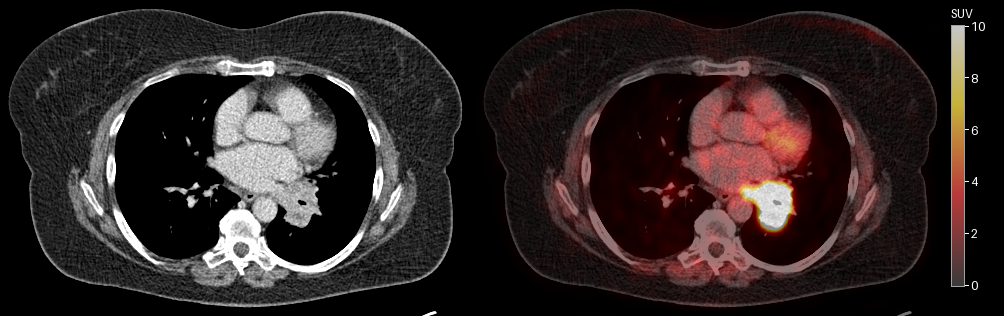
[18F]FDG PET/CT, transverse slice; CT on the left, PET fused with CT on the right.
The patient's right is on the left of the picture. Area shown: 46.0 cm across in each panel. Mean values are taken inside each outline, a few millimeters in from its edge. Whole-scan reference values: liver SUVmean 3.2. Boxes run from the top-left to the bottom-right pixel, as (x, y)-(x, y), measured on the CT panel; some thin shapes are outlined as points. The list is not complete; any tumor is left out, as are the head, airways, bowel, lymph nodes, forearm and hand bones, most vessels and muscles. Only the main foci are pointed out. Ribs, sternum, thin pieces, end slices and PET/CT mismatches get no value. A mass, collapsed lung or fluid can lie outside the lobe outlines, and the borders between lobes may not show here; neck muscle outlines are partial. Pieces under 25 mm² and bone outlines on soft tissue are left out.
Chest.
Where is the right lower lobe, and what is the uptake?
At (115, 164)-(239, 258); SUVmean 0.8, well below the liver.
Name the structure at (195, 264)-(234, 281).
Right deep back muscles, SUVmean 1.8.
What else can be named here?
Right ventricle: (243, 87)-(313, 123); SUVmean 2.1, below the liver
Left atrium: (226, 144)-(296, 187); SUVmean 2.3, below the liver
Myocardium: (288, 115)-(336, 163); SUVmean 3.9, above the liver
Left upper lobe: (305, 75)-(375, 207); SUVmean 0.6, well below the liver
Left ribs: (328, 76)-(355, 97) and (369, 122)-(379, 146) and (372, 168)-(382, 201) and outline (360, 233) (355, 247) (325, 271) (295, 271) (274, 264) (258, 249) (261, 237) (266, 247) (281, 260) (308, 267) (338, 255)
Right middle lobe: (115, 75)-(247, 174); SUVmean 0.5, well below the liver
Left lower lobe: (266, 195)-(365, 263); SUVmean 0.6, well below the liver
Vertebrae (parts of two levels): (220, 211)-(233, 232) and (235, 211)-(259, 235) and outline (226, 230) (232, 238) (253, 239) (256, 251) (273, 266) (265, 269) (253, 258) (246, 260) (249, 244) (237, 240) (231, 245) (231, 251) (241, 260) (228, 258) (209, 267) (209, 259) (226, 247) and (234, 262)-(247, 272)
Right upper lobe: (234, 76)-(248, 80)
Sternum: (227, 61)-(264, 74)
Left scapula: (381, 188)-(400, 219)
Right scapula: (82, 183)-(102, 213)
Aorta: (243, 111)-(281, 141) and (252, 198)-(278, 221); SUVmean 2.1, below the liver
Left deep back muscles: (246, 265)-(282, 283); SUVmean 1.4
Right ribs: (145, 73)-(171, 86) and (111, 115)-(124, 135) and (108, 156)-(114, 184) and outline (115, 210) (124, 218) (147, 255) (162, 263) (154, 263) (132, 246) (118, 226) and (203, 237)-(224, 261)
Right atrium: (215, 96)-(245, 143); SUVmean 1.8, below the liver
A focus of increased uptake lies in the chest, left of the midline, next to the left lower lobe and the aorta, at (267, 180)-(318, 232); peak above SUV 10, the top of the scale.